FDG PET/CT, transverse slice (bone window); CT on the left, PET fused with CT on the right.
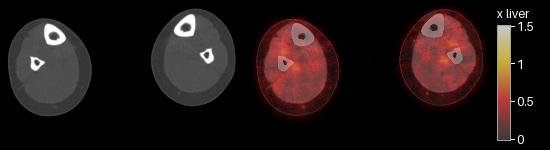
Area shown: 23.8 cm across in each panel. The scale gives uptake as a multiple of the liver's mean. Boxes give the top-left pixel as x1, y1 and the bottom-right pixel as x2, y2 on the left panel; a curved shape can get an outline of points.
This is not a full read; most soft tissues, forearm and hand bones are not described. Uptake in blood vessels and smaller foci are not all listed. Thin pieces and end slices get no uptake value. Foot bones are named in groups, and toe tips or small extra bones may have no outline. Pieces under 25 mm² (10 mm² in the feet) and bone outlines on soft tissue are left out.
The slice passes through the lower legs.
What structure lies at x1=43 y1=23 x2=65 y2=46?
Right tibia, about 0.1 x liver.
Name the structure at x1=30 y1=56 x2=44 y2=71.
Right fibula.
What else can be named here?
Left tibia: x1=174 y1=14 x2=196 y2=37; about 0.1 x liver
Left fibula: x1=200 y1=48 x2=214 y2=64